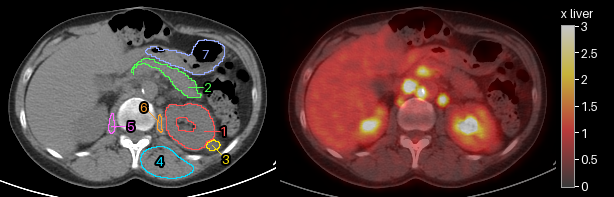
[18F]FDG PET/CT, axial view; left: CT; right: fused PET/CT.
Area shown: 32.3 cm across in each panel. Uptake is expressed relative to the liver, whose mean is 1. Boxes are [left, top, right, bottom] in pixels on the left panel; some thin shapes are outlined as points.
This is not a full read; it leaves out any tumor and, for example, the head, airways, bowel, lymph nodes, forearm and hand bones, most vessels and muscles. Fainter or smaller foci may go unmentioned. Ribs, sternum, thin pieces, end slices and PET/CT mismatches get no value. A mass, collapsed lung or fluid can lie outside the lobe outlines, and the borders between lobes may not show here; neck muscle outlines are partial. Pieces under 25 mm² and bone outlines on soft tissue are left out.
Abdomen.
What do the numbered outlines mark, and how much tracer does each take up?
1: left kidney, about 1.4 x liver
2: pancreas, about 0.7 x liver
3: spleen
4: left paraspinal muscles, about 0.4 x liver
5: right psoas muscle
6: left psoas muscle
7: stomach with its contents, about 0.4 x liver
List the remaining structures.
Left adrenal: [169, 91, 178, 97]
Gallbladder: [96, 75, 104, 83]
Right kidney: [77, 105, 107, 140]; about 2.2 x liver
Liver: [26, 25, 124, 153]; here 1.0 times the whole liver's mean
Aorta: [142, 81, 158, 97]
IVC: [113, 81, 122, 89]
Right paraspinal muscles: [74, 148, 130, 178]; about 0.4 x liver
Vertebrae (parts of two levels): [119, 98, 152, 113] and outline 143,139 148,142 140,149 136,159 136,166 133,167 131,150 123,145 123,141 129,140 133,144 136,144
Right ribs: [24, 70, 30, 80] and [21, 110, 25, 126] and [47, 149, 60, 157] and [76, 153, 88, 155]
Left ribs: [252, 90, 256, 99] and [223, 139, 237, 153] and [187, 155, 200, 159]
Increased uptake in or close to the left kidney lies at [159, 94, 167, 105] and [175, 116, 201, 134]; brightest of these: peak above the display maximum of 3 x liver. Increased uptake in or close to the right kidney lies at [81, 119, 98, 132]; peak above the display maximum of 3 x liver.
There is increased uptake at [123, 79, 145, 98] and [138, 67, 147, 75] (highest among them: peak above the display maximum of 3 x liver).